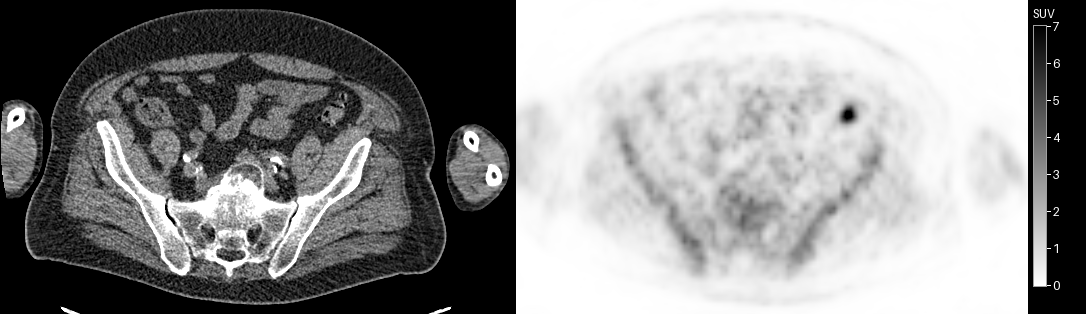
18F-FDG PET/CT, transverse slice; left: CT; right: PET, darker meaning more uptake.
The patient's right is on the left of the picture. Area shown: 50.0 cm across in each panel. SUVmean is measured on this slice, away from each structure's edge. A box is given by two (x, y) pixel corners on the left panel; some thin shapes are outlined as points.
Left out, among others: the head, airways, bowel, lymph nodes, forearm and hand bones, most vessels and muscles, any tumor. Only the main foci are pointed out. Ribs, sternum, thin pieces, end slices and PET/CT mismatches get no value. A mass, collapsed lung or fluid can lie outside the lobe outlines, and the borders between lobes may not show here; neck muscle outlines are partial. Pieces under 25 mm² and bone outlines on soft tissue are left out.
Pelvis.
Left iliac artery: (271, 153)-(288, 166). The right iliac artery is at (183, 150)-(197, 161). Left iliac vein outline (241, 153) (254, 156) (261, 168) (273, 173) (279, 185) (276, 190) (268, 190) (263, 186) (261, 176) (255, 172) (253, 164) (241, 163) (238, 160): SUVmean 2.0. Right iliac vein at (183, 162)-(197, 177). The left deep back muscles are at (238, 265)-(262, 280). Right deep back muscles, (195, 261)-(223, 278), SUVmean 1.1. Left gluteus maximus, (295, 236)-(394, 274), SUVmean 0.4. Right gluteus maximus, (81, 225)-(160, 267), SUVmean 0.5. The left gluteus medius is at outline (392, 167) (399, 170) (402, 179) (404, 220) (397, 226) (349, 232) (316, 246) (308, 246) (309, 238) (321, 224) (340, 211) (376, 195), SUVmean 1.1. Right gluteus medius outline (77, 147) (82, 148) (94, 181) (106, 193) (136, 210) (150, 228) (151, 240) (137, 237) (113, 221) (78, 217) (64, 207) (69, 161): SUVmean 1.0. Left gluteus minimus, outline (372, 148) (384, 151) (390, 159) (384, 177) (370, 194) (350, 206) (331, 210) (334, 202) (360, 183), SUVmean 1.0. Right gluteus minimus outline (89, 135) (96, 135) (99, 139) (103, 163) (131, 200) (101, 184) (87, 157): SUVmean 1.0. Left iliopsoas (291, 124)-(367, 194): SUVmean 1.1. Right iliopsoas, (114, 121)-(179, 192), SUVmean 1.2. Left ilium, outline (365, 138) (370, 141) (370, 147) (356, 186) (325, 208) (303, 241) (293, 264) (282, 274) (272, 277) (269, 267) (297, 212) (298, 198) (313, 195) (327, 185) (340, 170) (352, 147), SUVmean 2.7. Right ilium, outline (101, 121) (108, 122) (113, 128) (133, 174) (149, 190) (165, 198) (166, 217) (176, 227) (190, 255) (190, 266) (185, 274) (172, 271) (161, 258) (157, 236) (144, 217) (141, 205) (107, 167) (106, 150) (97, 127), SUVmean 2.7. Sacrum, (167, 181)-(294, 275), SUVmean 2.5.
There is also increased uptake at (325, 106)-(339, 122) (peak above SUV 7, the top of the scale), outside the named organs.